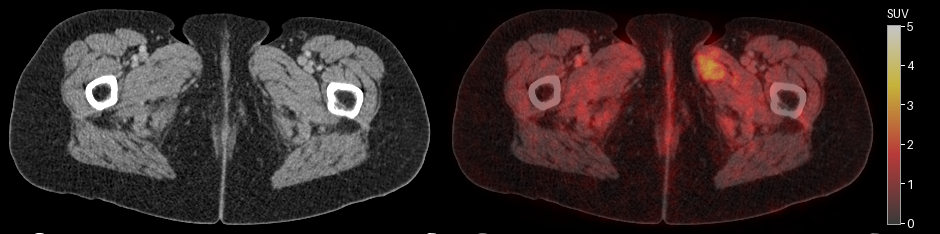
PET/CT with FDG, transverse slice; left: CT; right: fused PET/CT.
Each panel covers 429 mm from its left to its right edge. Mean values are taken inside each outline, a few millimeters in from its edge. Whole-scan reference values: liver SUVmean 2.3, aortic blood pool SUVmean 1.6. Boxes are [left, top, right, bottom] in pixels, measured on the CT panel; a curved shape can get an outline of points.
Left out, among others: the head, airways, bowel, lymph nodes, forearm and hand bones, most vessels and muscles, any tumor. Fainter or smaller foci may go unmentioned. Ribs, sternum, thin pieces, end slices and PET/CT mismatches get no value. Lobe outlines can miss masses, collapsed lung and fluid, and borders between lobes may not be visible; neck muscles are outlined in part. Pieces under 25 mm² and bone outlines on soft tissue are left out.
Upper thighs.
On this slice:
- Left gluteus maximus: [276, 131, 364, 186]; mean SUV 0.6
- Right gluteus maximus: [74, 125, 169, 175]; mean SUV 0.5
- Left femur: [327, 82, 362, 117]; mean SUV 0.6
- Right femur: [85, 75, 117, 109]; mean SUV 0.6